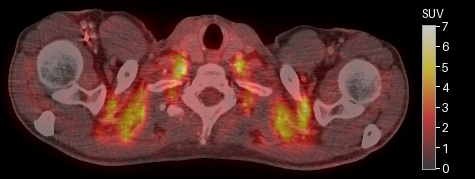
18F-FDG PET/CT, transverse slice; fused image.
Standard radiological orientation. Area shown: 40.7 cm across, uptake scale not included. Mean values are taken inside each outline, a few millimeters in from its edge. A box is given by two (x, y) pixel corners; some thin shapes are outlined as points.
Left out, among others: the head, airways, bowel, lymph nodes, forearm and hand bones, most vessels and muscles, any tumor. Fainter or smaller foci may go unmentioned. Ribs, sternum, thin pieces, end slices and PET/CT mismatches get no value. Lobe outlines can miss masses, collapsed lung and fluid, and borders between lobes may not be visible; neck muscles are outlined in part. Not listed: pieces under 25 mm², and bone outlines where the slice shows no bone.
Lower neck and top of the chest.
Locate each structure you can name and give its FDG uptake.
| Structure | Location | Uptake |
|---|---|---|
| left lobe of the thyroid | (223, 36)-(242, 60) | - |
| right lobe of the thyroid | (185, 34)-(202, 61) | mean SUV 1.5 |
| left paraspinal muscles | (214, 113)-(246, 141) | mean SUV 1.1 |
| right paraspinal muscles | (170, 113)-(200, 138) | mean SUV 1.0 |
| left clavicle | (280, 63)-(300, 99) | mean SUV 1.0 |
| right clavicle | (115, 59)-(137, 95) | mean SUV 0.9 |
| left humerus | (338, 59)-(380, 106) | mean SUV 0.5 |
| right humerus | (37, 40)-(82, 91) | mean SUV 0.3 |
| left scapula | (314, 96)-(365, 124) and (362, 124)-(381, 148) | mean SUV 0.8 |
| right scapula | (50, 82)-(105, 113) and (34, 111)-(54, 135) | mean SUV 0.8 |
| vertebrae (parts of three levels) | (197, 64)-(224, 73) and outline (196, 76) (223, 76) (235, 93) (235, 103) (215, 119) (204, 143) (201, 141) (204, 132) (201, 114) (182, 100) (185, 88) and (168, 105)-(181, 113) | mean SUV 1.4 |
| right rib | (148, 80)-(179, 90) | - |
| left rib | (238, 81)-(271, 95) | - |
There is a focus of increased uptake in the lower neck, right of the midline, next to a right rib (SUV up to 6.4 here), at (175, 57)-(185, 78). A focus of increased uptake lies in the lower neck, left of the midline, at (297, 100)-(309, 128); SUV up to 6.0 here. There is a focus of increased uptake in the lower neck, left of the midline (SUV up to 5.2 here), at (275, 106)-(292, 138). There is a focus of increased uptake in the lower neck, left of the midline (SUV up to 5.0 here), at (235, 59)-(244, 71). A focus of increased uptake lies in the lower neck, right of the midline, at (120, 101)-(143, 139); SUV up to 4.9 here. There is a focus of increased uptake in the lower neck, right of the midline (SUV up to 4.8 here), at (108, 100)-(115, 117).